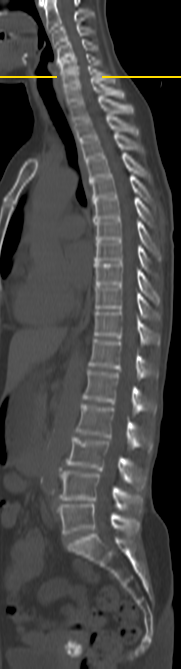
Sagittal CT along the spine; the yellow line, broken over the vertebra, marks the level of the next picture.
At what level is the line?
The line runs through the body of C6.
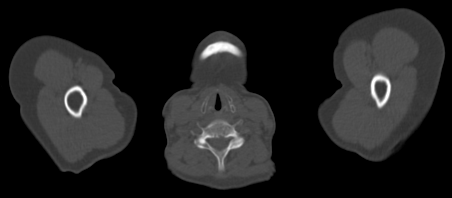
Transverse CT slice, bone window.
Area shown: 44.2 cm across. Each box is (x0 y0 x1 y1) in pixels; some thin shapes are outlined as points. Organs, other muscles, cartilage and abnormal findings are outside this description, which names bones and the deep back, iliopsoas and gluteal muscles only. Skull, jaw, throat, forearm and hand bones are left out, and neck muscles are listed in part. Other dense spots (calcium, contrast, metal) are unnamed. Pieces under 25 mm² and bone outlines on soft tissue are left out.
[{"structure": "C6 vertebra", "location": "outline 239,120 241,123 233,126 238,137 207,137 204,140 218,150 227,147 230,141 243,140 240,146 227,152 223,169 219,169 218,158 210,149 196,145 194,140 198,137 191,132 200,135 201,127 213,121 235,124"}, {"structure": "left humerus", "location": "(370 71 390 109)"}, {"structure": "right humerus", "location": "(64 84 87 118)"}, {"structure": "left deep back muscles (part)", "location": "(228 154 247 169)"}, {"structure": "right deep back muscles (part)", "location": "(191 157 209 168)"}]